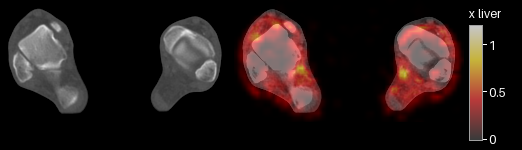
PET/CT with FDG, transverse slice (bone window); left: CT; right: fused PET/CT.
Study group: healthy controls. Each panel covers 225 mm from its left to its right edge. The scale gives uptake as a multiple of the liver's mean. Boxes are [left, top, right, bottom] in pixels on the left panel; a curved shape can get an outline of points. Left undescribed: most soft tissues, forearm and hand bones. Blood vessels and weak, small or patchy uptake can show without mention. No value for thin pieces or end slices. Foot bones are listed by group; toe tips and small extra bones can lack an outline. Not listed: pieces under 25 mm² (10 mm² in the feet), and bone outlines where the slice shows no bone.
Ankle or foot level.
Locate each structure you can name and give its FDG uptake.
Left fibula, [194, 59, 216, 81], mean uptake 0.2 times the liver's. Right fibula, [12, 52, 34, 82], mean uptake 0.1 times the liver's. Left tibia, [164, 25, 214, 72], mean uptake 0.3 times the liver's. Right tibia: [49, 22, 61, 34]. Left tarsal bones: [171, 37, 202, 66]. Right tarsal bones [18, 24, 65, 79] and [56, 85, 78, 107]: mean uptake 0.1 times the liver's.